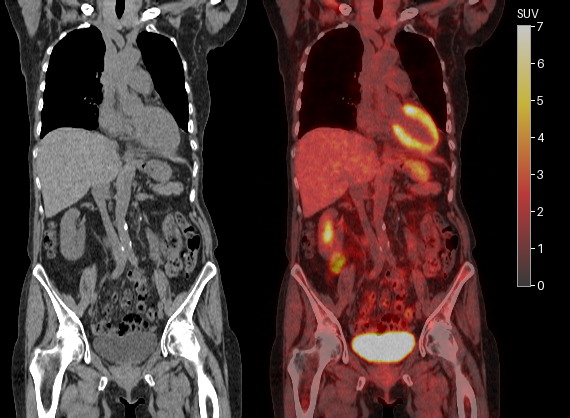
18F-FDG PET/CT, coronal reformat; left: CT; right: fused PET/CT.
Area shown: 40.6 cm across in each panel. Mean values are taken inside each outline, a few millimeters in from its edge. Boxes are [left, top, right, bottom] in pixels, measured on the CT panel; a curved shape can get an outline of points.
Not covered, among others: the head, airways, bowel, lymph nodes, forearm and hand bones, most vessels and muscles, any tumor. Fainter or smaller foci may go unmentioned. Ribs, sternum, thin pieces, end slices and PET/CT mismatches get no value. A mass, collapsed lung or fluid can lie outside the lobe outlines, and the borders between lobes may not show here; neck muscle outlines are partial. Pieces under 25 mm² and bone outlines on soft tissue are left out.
The plane lies in the middle of the trunk.
| Structure | Location | Uptake |
|---|---|---|
| urinary bladder | [93, 332, 156, 363] | peak over SUV 7, where the scale ends |
| right kidney | [60, 208, 84, 260] | SUVmean about 2.9 |
| liver | [37, 131, 119, 216] | SUVmean about 2.5 |
| right lower lobe | [40, 92, 97, 138] | SUVmean about 0.4 |
| right middle lobe | [52, 88, 102, 115] | SUVmean about 0.4 |
| left upper lobe | [136, 32, 187, 130] | SUVmean about 0.4 |
| right upper lobe | [45, 28, 105, 91] | SUVmean about 0.3 |
| pancreas | [151, 182, 180, 194] | SUVmean about 2.1 |
| stomach | [137, 159, 171, 183] | SUVmean about 3.3 |
| left thyroid lobe | [121, 0, 133, 29] | SUVmean about 1.9 |
| right thyroid lobe | [106, 0, 120, 29] | SUVmean about 1.8 |
| myocardium | outline 144,105 162,107 174,118 180,133 180,141 174,151 170,153 156,151 136,138 134,126 138,127 138,130 148,141 161,148 171,148 176,141 174,127 169,118 161,111 147,110 | SUVmean about 4.8 |
| right atrium | [99, 99, 129, 136] | SUVmean about 1.6 |
| left ventricle | [132, 107, 175, 147] | SUVmean about 2.7 |
| right ventricle | [127, 133, 133, 138] | - |
| aorta | [115, 165, 133, 252] and [114, 49, 138, 106] | SUVmean about 1.6 |
| left common iliac artery | [127, 251, 136, 265] | - |
| left iliac artery | [157, 302, 162, 308] | - |
| right iliac artery | [111, 253, 127, 278] and [90, 292, 96, 305] | - |
| left iliac vein | [157, 309, 163, 318] | - |
| right iliac vein | [87, 306, 92, 314] | - |
| inferior vena cava | outline 94,178 103,178 107,184 105,187 105,211 121,249 119,254 112,252 111,242 104,228 99,206 92,194 and [107, 141, 117, 156] | SUVmean about 1.5 |
| pulmonary artery | [127, 69, 150, 93] | SUVmean about 1.5 |
| left gluteus medius | [209, 277, 219, 331] | SUVmean about 1.1 |
| right gluteus medius | [26, 279, 42, 350] | SUVmean about 1.2 |
| left gluteus minimus | [195, 289, 210, 335] | SUVmean about 1.0 |
| right gluteus minimus | [38, 291, 56, 346] | SUVmean about 1.1 |
| left iliopsoas | outline 155,272 160,272 166,279 172,298 180,292 186,291 199,274 192,290 169,316 165,314 158,295 154,280 and [192, 366, 197, 374] | SUVmean about 1.3 |
| right iliopsoas | outline 87,268 93,268 95,272 94,286 88,303 81,314 77,316 61,301 54,289 77,300 81,277 | SUVmean about 1.2 |
| left ilium and acetabulum | outline 208,261 214,264 215,273 207,279 200,291 191,315 193,329 189,331 178,329 175,331 166,341 165,348 167,351 166,355 163,355 161,337 164,328 176,309 194,290 | SUVmean about 1.6 |
| left inferior pubic (ischiopubic) ramus | [143, 373, 154, 385] | - |
| right ilium and acetabulum | outline 36,264 41,266 57,297 80,322 88,345 88,363 85,363 84,352 73,338 59,338 57,336 59,321 56,309 48,292 32,273 | SUVmean about 1.5 |
| right inferior pubic (ischiopubic) ramus | [98, 377, 106, 389] | - |
| left clavicle | [142, 7, 158, 20] | SUVmean about 1.0 |
| right clavicle | [81, 4, 92, 14] | SUVmean about 1.4 |
| left femur | outline 177,328 186,328 193,332 196,337 199,345 197,357 203,374 215,392 218,417 200,417 197,367 186,357 182,357 179,353 172,353 167,348 169,332 | SUVmean about 0.9 |
| right femur | [30, 334, 83, 417] | SUVmean about 0.9 |
| left humerus | [211, 0, 219, 5] | - |
| right ribs | [77, 22, 89, 29] and [59, 34, 65, 38] and [47, 47, 52, 53] and [43, 64, 47, 72] and [40, 82, 44, 91] and [38, 99, 42, 110] and [37, 124, 41, 134] and [33, 148, 37, 156] and [36, 178, 39, 186] and [38, 206, 42, 211] | - |
| left ribs | [146, 26, 159, 35] and [170, 37, 175, 46] and [181, 62, 185, 70] and [184, 82, 188, 93] and [188, 105, 191, 113] and [187, 122, 192, 132] and [190, 141, 194, 149] and [193, 163, 197, 175] and [190, 189, 193, 200] | - |
Increased uptake in or close to the right kidney lies at [65, 221, 73, 241]; peak SUV 6.7 in this picture.
There is increased uptake at [73, 257, 85, 273] (peak SUV 5.3 in this picture).